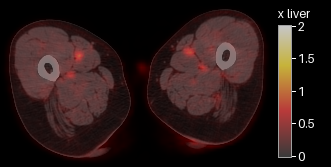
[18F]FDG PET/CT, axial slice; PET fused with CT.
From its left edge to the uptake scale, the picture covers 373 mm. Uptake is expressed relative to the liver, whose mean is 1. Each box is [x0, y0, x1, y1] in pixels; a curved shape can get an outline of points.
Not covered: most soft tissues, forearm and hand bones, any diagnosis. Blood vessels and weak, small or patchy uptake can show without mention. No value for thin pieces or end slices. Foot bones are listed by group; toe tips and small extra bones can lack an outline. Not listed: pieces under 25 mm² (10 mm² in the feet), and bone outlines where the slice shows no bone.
Thighs.
The left femur is at [215, 42, 235, 69], mean uptake 0.1 times the liver's. Right femur, [38, 54, 59, 81], mean uptake 0.1 times the liver's.